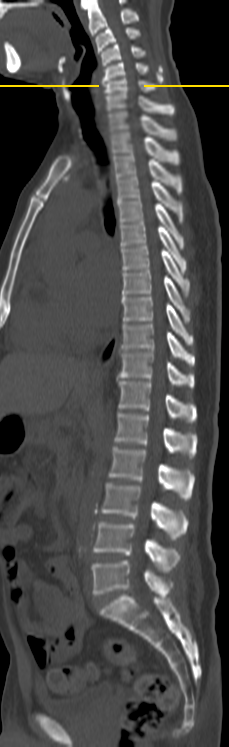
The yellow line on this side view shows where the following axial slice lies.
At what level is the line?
The line crosses the C6 vertebral body.
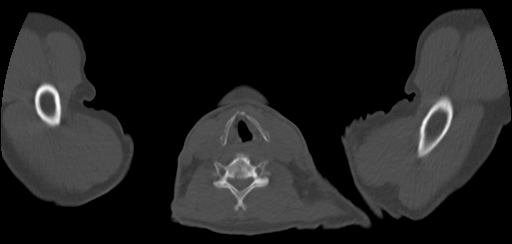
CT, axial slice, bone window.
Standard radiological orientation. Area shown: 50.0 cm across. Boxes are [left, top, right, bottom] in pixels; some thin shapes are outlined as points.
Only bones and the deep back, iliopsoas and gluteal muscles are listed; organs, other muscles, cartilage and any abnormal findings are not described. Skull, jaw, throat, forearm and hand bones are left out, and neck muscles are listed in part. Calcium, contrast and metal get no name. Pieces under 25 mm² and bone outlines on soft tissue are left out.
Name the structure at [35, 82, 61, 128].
Right humerus.
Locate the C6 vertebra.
At [214, 154, 268, 209].
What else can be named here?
Left humerus: [417, 96, 453, 159]
Left deep back muscles (part): [249, 191, 270, 213]
Right deep back muscles (part): [209, 194, 230, 212]